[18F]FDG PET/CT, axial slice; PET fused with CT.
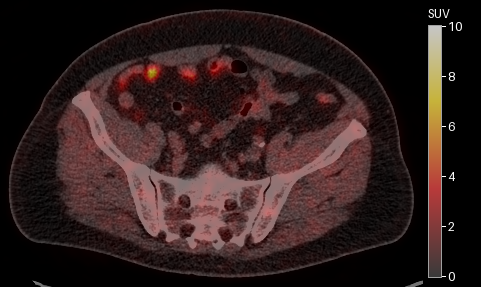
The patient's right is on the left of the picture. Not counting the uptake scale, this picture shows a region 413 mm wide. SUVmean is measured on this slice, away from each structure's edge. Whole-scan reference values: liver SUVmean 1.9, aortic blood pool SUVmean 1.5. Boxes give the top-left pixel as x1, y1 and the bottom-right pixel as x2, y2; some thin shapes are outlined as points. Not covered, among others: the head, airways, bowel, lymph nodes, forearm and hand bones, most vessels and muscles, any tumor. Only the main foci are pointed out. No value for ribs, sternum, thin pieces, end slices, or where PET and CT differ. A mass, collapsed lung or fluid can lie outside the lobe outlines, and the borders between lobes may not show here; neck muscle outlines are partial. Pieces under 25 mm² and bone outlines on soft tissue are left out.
Pelvis.
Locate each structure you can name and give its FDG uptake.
Left iliac artery: x1=254 y1=137 x2=264 y2=146. The right iliac artery is at x1=168 y1=131 x2=177 y2=139. Left iliac vein: x1=246 y1=146 x2=261 y2=160. The right iliac vein is at x1=169 y1=138 x2=182 y2=153. The left deep back muscles are at x1=225 y1=248 x2=233 y2=253. The right deep back muscles are at x1=171 y1=238 x2=188 y2=250. Left gluteus maximus outline 328,211 344,211 345,219 311,239 271,253 255,254 286,224 311,220: SUVmean about 1.0. Right gluteus maximus, outline 65,191 80,192 130,218 157,244 156,250 141,247 75,216 61,196, SUVmean about 0.9. Left gluteus medius, x1=283 y1=147 x2=368 y2=217, SUVmean about 1.1. Right gluteus medius, x1=57 y1=118 x2=131 y2=207, SUVmean about 1.0. Left gluteus minimus, outline 349,143 356,144 356,150 339,170 327,176 308,177 336,160, SUVmean about 1.4. Right gluteus minimus outline 74,111 84,117 94,142 119,167 120,174 109,170 86,150 75,130: SUVmean about 1.4. The left iliopsoas is at x1=266 y1=117 x2=347 y2=173, SUVmean about 1.2. Right iliopsoas, x1=98 y1=103 x2=164 y2=163, SUVmean about 1.0. Left ilium outline 352,120 361,123 364,136 351,140 327,165 298,177 270,230 255,242 251,232 265,202 271,178 275,174 294,171 313,160 348,131: SUVmean about 1.2. Right ilium, outline 86,91 111,140 151,171 148,179 156,200 156,234 149,233 138,216 123,167 101,150 92,136 88,118 72,102 72,98, SUVmean about 1.2. The sacrum is at x1=151 y1=164 x2=267 y2=248, SUVmean about 1.1.
Further areas of uptake in the abdomen or pelvis: x1=146 y1=68 x2=157 y2=78; peak SUV 7.1 in this picture.